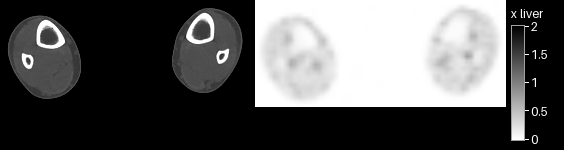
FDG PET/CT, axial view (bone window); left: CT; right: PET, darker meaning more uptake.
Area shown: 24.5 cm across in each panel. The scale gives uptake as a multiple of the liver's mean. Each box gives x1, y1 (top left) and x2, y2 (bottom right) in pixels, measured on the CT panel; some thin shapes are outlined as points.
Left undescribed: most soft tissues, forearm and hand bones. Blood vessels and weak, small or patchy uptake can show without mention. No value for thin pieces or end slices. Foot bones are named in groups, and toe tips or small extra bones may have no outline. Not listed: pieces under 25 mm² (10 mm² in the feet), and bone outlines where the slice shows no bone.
Lower legs.
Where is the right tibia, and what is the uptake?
At x1=35 y1=20 x2=65 y2=50; mean uptake 0.1 times the liver's.
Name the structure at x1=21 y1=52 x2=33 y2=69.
Right fibula.
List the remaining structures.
Left tibia: x1=186 y1=12 x2=215 y2=45; mean uptake 0.1 times the liver's
Left fibula: x1=216 y1=49 x2=229 y2=63